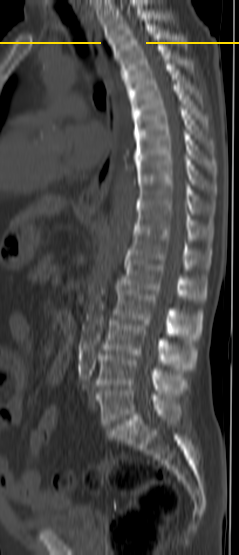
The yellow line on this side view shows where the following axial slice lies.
The line runs through the body of T3.
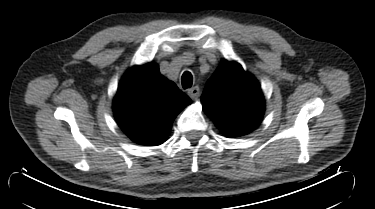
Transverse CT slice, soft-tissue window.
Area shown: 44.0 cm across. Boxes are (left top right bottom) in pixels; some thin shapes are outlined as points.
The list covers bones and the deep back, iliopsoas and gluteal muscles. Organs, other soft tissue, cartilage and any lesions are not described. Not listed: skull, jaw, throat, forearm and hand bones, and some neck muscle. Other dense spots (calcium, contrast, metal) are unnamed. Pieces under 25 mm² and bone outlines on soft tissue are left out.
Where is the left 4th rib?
Outline 208,128 223,138 249,140 253,144 246,147 223,147 208,133.
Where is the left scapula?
Outline 314,98 322,101 323,108 319,114 307,121 310,137 308,160 299,161 301,147 294,137 280,137 267,143 291,127 302,105.
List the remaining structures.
T3 vertebra: (179 103 206 131) and (192 150 196 171)
Right 2nd rib: (108 78 116 97)
Sternum: (159 25 212 41)
Left 1st rib: (223 43 244 69)
Right 3rd rib: (106 115 115 132)
Part of T4: (168 137 189 155) and (200 136 221 151)
Left clavicle: (203 36 218 47)
Left 2nd rib: (262 81 271 98)
Right 1st rib: (131 48 151 64)
Right deep back muscles: (164 150 190 171)
Right 4th rib: outline 175,129 179,131 179,136 166,151 161,148 154,154 136,155 124,147 124,145 136,147 162,145 174,134
Left 3rd rib: (263 113 271 128)
Right scapula: outline 59,106 73,112 80,131 93,144 118,147 127,155 130,164 128,165 121,154 110,149 99,151 80,148 71,135 69,124 63,119 55,118 54,112 and (75 160 87 169)
Right clavicle: (161 44 171 51)
Left deep back muscles: (199 149 223 168)